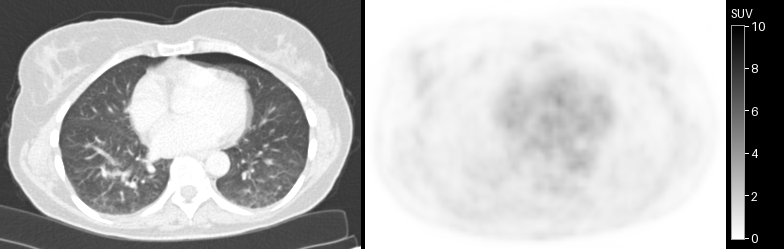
[18F]FDG PET/CT, transverse slice (lung window); CT on the left, PET in inverted gray scale on the right.
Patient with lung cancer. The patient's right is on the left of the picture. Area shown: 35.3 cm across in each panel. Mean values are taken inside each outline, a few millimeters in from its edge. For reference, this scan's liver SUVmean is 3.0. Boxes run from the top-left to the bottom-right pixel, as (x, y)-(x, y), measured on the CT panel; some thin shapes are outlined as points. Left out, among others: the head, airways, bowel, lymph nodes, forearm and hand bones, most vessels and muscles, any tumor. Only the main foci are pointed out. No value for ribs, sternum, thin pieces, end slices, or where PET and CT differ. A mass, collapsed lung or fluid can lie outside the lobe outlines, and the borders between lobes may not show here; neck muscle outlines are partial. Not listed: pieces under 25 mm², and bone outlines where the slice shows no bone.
Chest.
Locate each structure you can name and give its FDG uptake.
Lower lobe of the left lung (216, 116)-(309, 207): mean SUV 0.7, well below the liver. Lower lobe of the right lung (59, 125)-(172, 215): mean SUV 0.9, well below the liver. Middle lobe of the right lung (60, 56)-(167, 135): mean SUV 0.6, well below the liver. Upper lobe of the left lung outline (196, 53) (229, 53) (264, 68) (297, 96) (304, 117) (299, 115) (250, 126) (247, 82) (223, 67) (205, 66) (179, 57): mean SUV 0.5, well below the liver. Heart muscle, outline (221, 79) (240, 82) (249, 94) (246, 123) (233, 133) (225, 133) (224, 128) (236, 117) (239, 109) (234, 93) (222, 90) (210, 98) (197, 97) (193, 93) (197, 88), mean SUV 2.0, below the liver. The left atrium is at (154, 113)-(223, 153), mean SUV 2.4, below the liver. The right atrium is at (131, 78)-(167, 130), mean SUV 2.2, below the liver. Left ventricle (188, 91)-(238, 129): mean SUV 2.4, below the liver. Right ventricle (162, 64)-(220, 90): mean SUV 1.7, below the liver. Aorta, (205, 151)-(229, 175) and (171, 93)-(184, 112), mean SUV 2.3, below the liver. Left paraspinal muscles (196, 204)-(233, 224): mean SUV 0.9. The right paraspinal muscles are at (153, 207)-(186, 224), mean SUV 1.0. Sternum at (159, 41)-(192, 55). Vertebrae (parts of two levels) at (184, 159)-(200, 169) and (194, 187)-(207, 200) and (173, 191)-(183, 200) and (173, 199)-(204, 217). Right ribs at (91, 56)-(119, 80) and (57, 102)-(69, 121) and (50, 131)-(58, 146) and (56, 156)-(64, 180) and (144, 183)-(173, 214) and (73, 198)-(112, 223). The left ribs are at (234, 47)-(263, 66) and (290, 84)-(306, 101) and (307, 110)-(315, 126) and (308, 141)-(315, 158) and (271, 178)-(303, 210) and outline (206, 180) (218, 196) (246, 212) (234, 212) (221, 207) (206, 192) (204, 188).